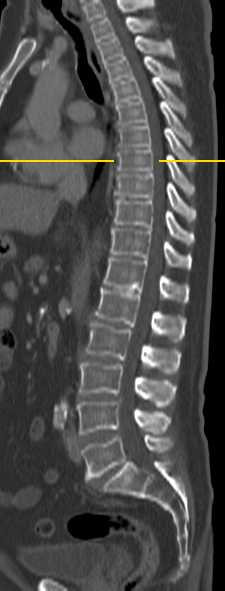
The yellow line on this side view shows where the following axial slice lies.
The slice is at T8.
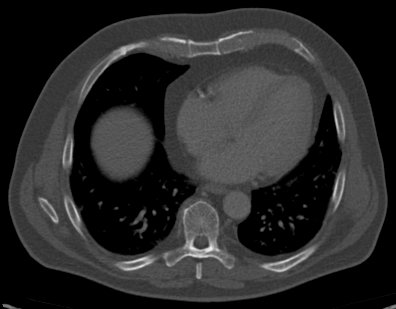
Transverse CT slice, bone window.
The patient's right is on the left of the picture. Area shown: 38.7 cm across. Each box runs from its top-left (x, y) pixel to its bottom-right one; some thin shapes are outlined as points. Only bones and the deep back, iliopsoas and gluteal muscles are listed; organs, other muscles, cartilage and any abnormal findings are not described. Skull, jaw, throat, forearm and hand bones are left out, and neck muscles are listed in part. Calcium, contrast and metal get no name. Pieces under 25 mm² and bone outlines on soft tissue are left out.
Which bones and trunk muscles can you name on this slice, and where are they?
| Structure | Location |
|---|---|
| part of T7 | (196, 262) to (201, 278) |
| T8 | (165, 202) to (234, 268) |
| left rib 5 | (298, 46) to (314, 61) |
| left rib 6 | (335, 103) to (344, 142) |
| left rib 7 | (332, 172) to (344, 211) |
| left rib 8 | outline (313, 246) (314, 248) (306, 258) (286, 270) (270, 270) (259, 265) (281, 262) |
| right rib 5 | outline (114, 51) (118, 56) (114, 57) (103, 69) (84, 95) (83, 101) (79, 102) (79, 95) (88, 75) |
| right rib 6 | (62, 135) to (72, 168) |
| right rib 7 | (65, 197) to (84, 238) |
| right rib 8 | (118, 254) to (157, 270) |
| sternum | (187, 41) to (221, 56) |
| right scapula | (39, 198) to (58, 222) |
| left paraspinal muscles | (204, 260) to (255, 282) |
| right paraspinal muscles | (150, 260) to (194, 279) |